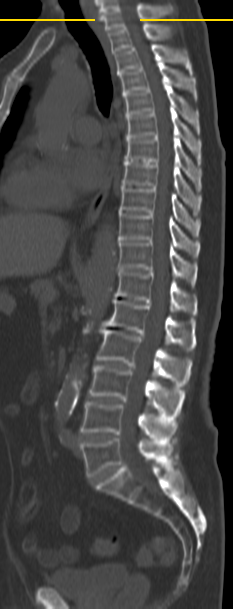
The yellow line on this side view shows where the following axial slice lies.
Level: T1.
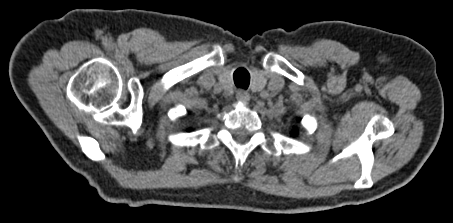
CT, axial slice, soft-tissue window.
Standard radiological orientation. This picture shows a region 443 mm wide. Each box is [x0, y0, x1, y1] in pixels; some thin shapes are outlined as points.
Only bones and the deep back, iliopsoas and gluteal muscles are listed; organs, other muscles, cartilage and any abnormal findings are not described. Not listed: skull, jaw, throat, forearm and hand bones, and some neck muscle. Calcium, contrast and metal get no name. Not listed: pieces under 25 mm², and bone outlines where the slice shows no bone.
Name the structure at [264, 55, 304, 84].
Left clavicle.
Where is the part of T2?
At [253, 133, 280, 154] and [201, 130, 230, 148].
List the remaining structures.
Right 2nd rib: [170, 129, 210, 145]
Right deep back muscles: [201, 147, 232, 174]
Right clavicle: outline 215,48 221,51 222,64 205,67 163,88 162,79 168,72 205,56
Left 2nd rib: [272, 133, 307, 152]
Left 1st rib: [302, 116, 315, 132]
Right humerus: [67, 58, 122, 114]
Left deep back muscles: [245, 150, 275, 180]
T1 vertebra: [225, 102, 260, 129] and outline 219,136 230,136 239,146 243,146 251,138 260,138 261,141 247,153 241,166 236,166 233,152
Left scapula: outline 375,114 388,119 393,132 371,145 371,185 356,187 361,175 361,164 356,157 329,163 364,131
Right 1st rib: [168, 106, 186, 118]
Right scapula: [91, 80, 141, 132] and [78, 136, 103, 160]